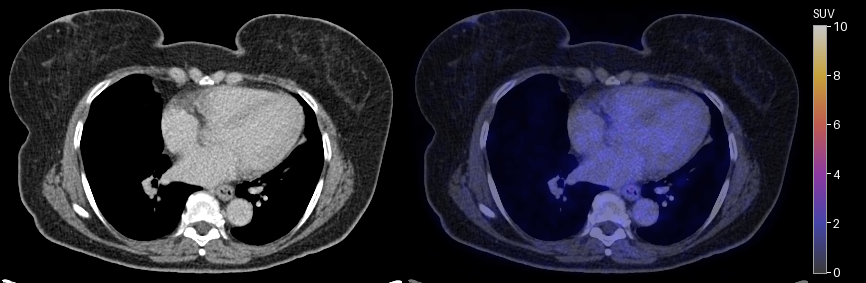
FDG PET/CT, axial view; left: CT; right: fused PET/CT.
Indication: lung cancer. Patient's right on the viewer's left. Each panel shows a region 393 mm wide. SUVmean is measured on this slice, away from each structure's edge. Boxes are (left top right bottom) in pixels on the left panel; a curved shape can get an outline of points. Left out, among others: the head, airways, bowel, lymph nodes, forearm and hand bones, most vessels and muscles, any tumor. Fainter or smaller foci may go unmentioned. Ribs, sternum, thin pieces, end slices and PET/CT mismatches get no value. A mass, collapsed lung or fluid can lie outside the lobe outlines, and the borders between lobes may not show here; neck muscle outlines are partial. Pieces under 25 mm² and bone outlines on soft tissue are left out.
Chest.
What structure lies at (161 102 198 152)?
Right atrium, SUVmean 1.3.
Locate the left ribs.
At (299 91 317 112) and (322 135 331 160) and (296 181 321 229) and (218 219 226 237).
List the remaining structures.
Aorta: (227 198 252 226); SUVmean 1.7
Vertebrae (parts of two levels): (186 195 221 223) and (183 232 219 245) and (199 249 204 254)
Left deep back muscles: (207 241 246 260); SUVmean 1.1
Left ventricle: (215 101 294 166); SUVmean 1.6
Myocardium: outline 271,95 287,95 295,99 303,111 303,126 294,146 280,163 250,174 245,172 245,165 266,161 287,140 295,123 295,111 286,101 271,101 240,126 219,122 245,105; SUVmean 1.2
Right lower lobe: (88 155 197 240); SUVmean 0.6
Right deep back muscles: (161 239 197 257); SUVmean 0.7
Right ventricle: (191 85 272 123); SUVmean 1.5
Left upper lobe: (298 96 320 141)
Left lower lobe: (231 141 323 244); SUVmean 0.6
Right middle lobe: (81 75 163 178); SUVmean 0.5
Right ribs: (87 81 107 103) and (74 122 81 147) and (82 175 106 224) and (175 215 187 235)
Right scapula: (75 206 86 215)
Left atrium: (178 144 241 183); SUVmean 1.7
Sternum: (200 77 212 83)